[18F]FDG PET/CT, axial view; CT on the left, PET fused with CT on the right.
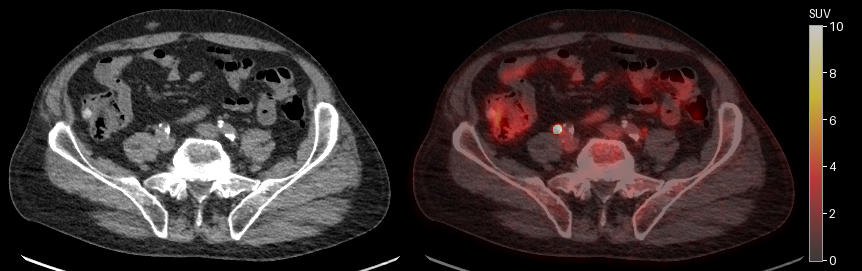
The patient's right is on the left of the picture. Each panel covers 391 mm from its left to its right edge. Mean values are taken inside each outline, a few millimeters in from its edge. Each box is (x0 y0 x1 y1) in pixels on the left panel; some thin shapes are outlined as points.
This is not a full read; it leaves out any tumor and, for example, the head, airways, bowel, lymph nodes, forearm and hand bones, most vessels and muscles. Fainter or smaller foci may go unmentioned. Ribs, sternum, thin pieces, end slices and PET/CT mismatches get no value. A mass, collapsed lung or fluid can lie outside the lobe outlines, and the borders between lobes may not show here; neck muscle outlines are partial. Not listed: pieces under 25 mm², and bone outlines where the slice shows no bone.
Pelvis.
The left iliac artery is at (218 121 237 139). The right iliac artery is at (155 123 169 140). The left iliac vein is at (196 123 219 138), SUVmean 2.0. Right iliac vein: (160 137 174 152). Left deep back muscles, (204 206 225 240), SUVmean 0.6. The right deep back muscles are at (170 201 194 239), SUVmean 0.5. The left gluteus maximus is at (249 199 347 244), SUVmean 0.5. Right gluteus maximus (88 211 145 237): SUVmean 0.6. Left gluteus medius outline 344,132 350,135 357,157 355,180 345,187 287,208 271,209 280,196 334,157: SUVmean 0.6. The right gluteus medius is at outline 48,152 129,199 136,208 135,212 100,204 57,186 45,170 44,157, SUVmean 0.6. The left iliacus is at outline 311,124 315,128 315,140 307,160 282,175 267,175 272,166 296,151, SUVmean 0.6. Left psoas, (240 130 272 161), SUVmean 0.7. Right psoas (126 133 157 162): SUVmean 0.6. Right iliacus, (91 158 128 175), SUVmean 0.5. Right iliopsoas at (83 148 89 156). Left ilium, outline 319,102 331,105 337,115 336,139 331,150 281,190 239,238 233,238 229,216 241,201 263,181 292,175 309,158 315,145 315,108, SUVmean 1.1. Right ilium, outline 59,122 68,125 80,152 94,168 115,178 134,178 155,198 166,212 166,236 155,233 140,209 123,192 52,149 49,134, SUVmean 1.1. Sacrum, (144 169 259 197), SUVmean 1.3. Vertebra, (173 139 228 169) and (177 193 185 198), SUVmean 2.1.
Further areas of uptake in the abdomen or pelvis: (149 124 157 133) and (91 111 96 124); highest among them: peak above SUV 10, the top of the scale.